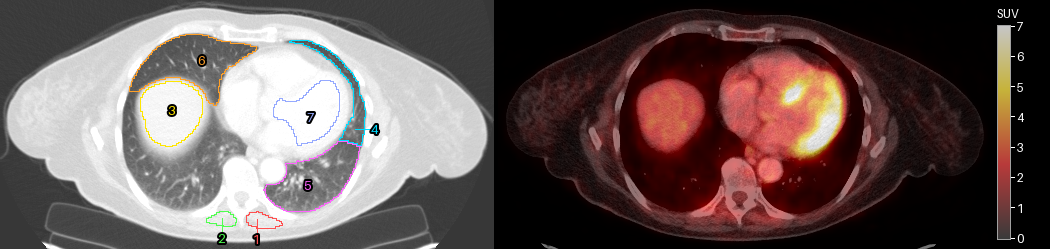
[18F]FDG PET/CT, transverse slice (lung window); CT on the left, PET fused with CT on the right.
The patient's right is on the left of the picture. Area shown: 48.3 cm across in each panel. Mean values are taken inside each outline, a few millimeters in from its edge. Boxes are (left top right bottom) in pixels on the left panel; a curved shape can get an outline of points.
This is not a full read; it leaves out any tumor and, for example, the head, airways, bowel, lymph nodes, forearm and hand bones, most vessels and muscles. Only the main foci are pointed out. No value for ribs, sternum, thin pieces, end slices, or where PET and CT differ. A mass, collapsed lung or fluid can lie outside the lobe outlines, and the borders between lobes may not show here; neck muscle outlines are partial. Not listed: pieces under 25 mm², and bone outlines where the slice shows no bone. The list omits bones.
Level of the lung bases and upper abdomen.
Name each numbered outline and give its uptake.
1: left deep back muscles, SUVmean about 1.5
2: right deep back muscles, SUVmean about 1.5
3: liver, SUVmean about 2.8
4: left upper lobe
5: left lower lobe, SUVmean about 1.0
6: right middle lobe, SUVmean about 0.7
7: left ventricle, SUVmean about 4.0
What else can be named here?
Right lower lobe: (122 92 245 210); SUVmean about 0.9
Myocardium: outline 319,70 335,72 344,80 349,90 349,117 332,143 313,153 299,153 296,146 319,140 330,131 339,116 340,92 333,80 320,79 298,99 286,100 280,94; SUVmean about 5.8
Left atrium: (259 120 296 148); SUVmean about 2.5
Right atrium: (219 67 258 134); SUVmean about 2.1
Right ventricle: (251 50 319 93); SUVmean about 2.3
Aorta: (260 158 284 182); SUVmean about 2.5